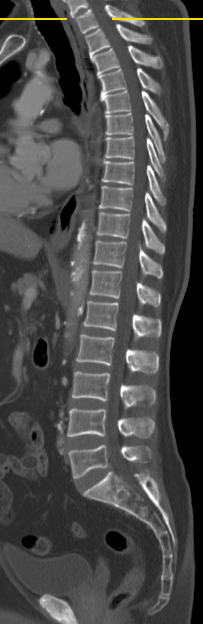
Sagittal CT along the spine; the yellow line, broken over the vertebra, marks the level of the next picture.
Level: T1.
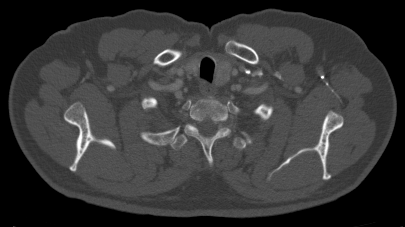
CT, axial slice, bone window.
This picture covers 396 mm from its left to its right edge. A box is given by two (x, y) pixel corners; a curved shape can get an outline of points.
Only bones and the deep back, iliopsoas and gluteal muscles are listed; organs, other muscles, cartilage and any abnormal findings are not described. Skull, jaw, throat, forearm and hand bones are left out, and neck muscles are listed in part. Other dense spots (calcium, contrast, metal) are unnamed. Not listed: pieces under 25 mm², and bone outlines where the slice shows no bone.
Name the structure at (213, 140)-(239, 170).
Left paraspinal muscles.
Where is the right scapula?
Outline (76, 102) (84, 106) (93, 131) (107, 138) (113, 147) (91, 143) (76, 169) (71, 170) (69, 166) (79, 132) (64, 119) (64, 113).
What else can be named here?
Right rib 2: (142, 127)-(179, 145)
Right paraspinal muscles: (172, 140)-(202, 169)
T1: (190, 99)-(228, 121) and outline (226, 128) (229, 129) (228, 135) (216, 138) (212, 142) (211, 162) (207, 159) (200, 140) (186, 132) (188, 129) (197, 131) (201, 136) (211, 137) (216, 131) (223, 131)
Left scapula: outline (329, 110) (343, 117) (342, 126) (329, 136) (326, 168) (330, 177) (323, 178) (320, 158) (314, 151) (302, 152) (283, 165) (299, 149) (317, 141)
Left clavicle: (226, 41)-(259, 64)
Part of T2: (172, 134)-(186, 149) and (233, 137)-(245, 147) and (184, 125)-(197, 133)
Left rib 1: (251, 105)-(271, 119) and (229, 104)-(243, 114)
Right rib 1: (143, 99)-(157, 109) and (182, 103)-(188, 109)
Left rib 2: (243, 138)-(251, 144)
Right clavicle: (152, 49)-(180, 66)